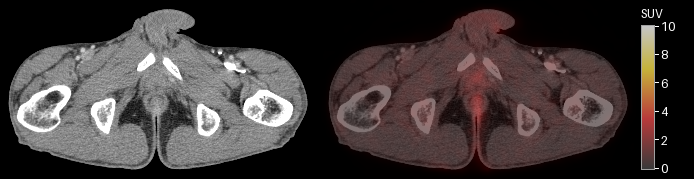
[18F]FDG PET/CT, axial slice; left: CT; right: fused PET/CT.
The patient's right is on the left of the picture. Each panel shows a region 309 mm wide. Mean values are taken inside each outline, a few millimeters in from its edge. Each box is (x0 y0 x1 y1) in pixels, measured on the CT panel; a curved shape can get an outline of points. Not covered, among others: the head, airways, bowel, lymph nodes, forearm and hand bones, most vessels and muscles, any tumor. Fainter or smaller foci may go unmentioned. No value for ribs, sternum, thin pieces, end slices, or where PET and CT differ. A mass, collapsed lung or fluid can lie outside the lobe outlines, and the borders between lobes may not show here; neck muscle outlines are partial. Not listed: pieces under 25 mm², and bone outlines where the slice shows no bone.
Pelvic level.
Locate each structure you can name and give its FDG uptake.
| Structure | Location | Uptake |
|---|---|---|
| left gluteus maximus | (170 126 275 162) | mean SUV 0.5 |
| right gluteus maximus | (36 125 144 161) | mean SUV 0.5 |
| left iliopsoas muscle | (247 76 258 88) | - |
| right iliopsoas muscle | (48 59 73 79) | mean SUV 0.6 |
| left ischium | (197 103 219 135) | mean SUV 0.8 |
| left body of the pubic bone | (162 56 181 79) | - |
| right ischium | (91 99 115 133) | mean SUV 0.9 |
| right body of the pubic bone | (137 53 155 70) | - |
| left femur | (243 90 293 126) | mean SUV 0.5 |
| right femur | (17 84 70 132) | mean SUV 0.4 |